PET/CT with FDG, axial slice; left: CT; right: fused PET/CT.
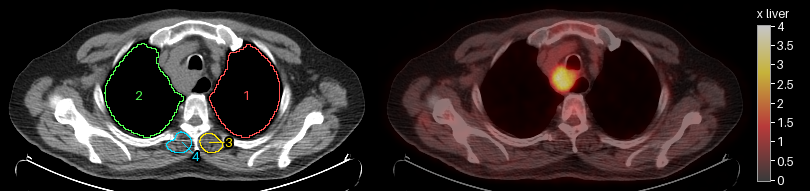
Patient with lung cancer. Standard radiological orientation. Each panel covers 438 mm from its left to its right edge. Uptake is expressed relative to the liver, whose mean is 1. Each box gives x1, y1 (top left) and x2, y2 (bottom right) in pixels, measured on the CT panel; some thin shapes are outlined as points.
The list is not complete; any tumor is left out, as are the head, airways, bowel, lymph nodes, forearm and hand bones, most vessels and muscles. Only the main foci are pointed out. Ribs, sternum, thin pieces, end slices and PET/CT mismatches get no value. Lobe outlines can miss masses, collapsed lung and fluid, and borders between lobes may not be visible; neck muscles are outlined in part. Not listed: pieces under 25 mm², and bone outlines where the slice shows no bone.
Chest.
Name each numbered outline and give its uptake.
1: left upper lobe, mean uptake 0.1 times the liver's
2: right upper lobe, mean uptake 0.2 times the liver's
3: left deep back muscles, mean uptake 0.4 times the liver's
4: right deep back muscles, mean uptake 0.3 times the liver's
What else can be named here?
Right humerus: x1=52 y1=96 x2=73 y2=111
Left scapula: outline 312,111 321,112 323,120 311,125 303,138 291,147 286,165 279,164 282,150 279,146 267,147 249,164 254,151 263,147 266,142 287,141 292,137; mean uptake 0.4 times the liver's
Right scapula: outline 73,104 92,123 121,143 128,155 110,137 93,135 90,144 99,161 92,161 88,148 76,138 74,128 68,123 59,122 55,117 57,110; mean uptake 0.5 times the liver's
Sternum: x1=165 y1=20 x2=219 y2=41
Vertebrae (parts of two levels): x1=181 y1=96 x2=210 y2=151 and x1=170 y1=133 x2=175 y2=139; mean uptake 0.8 times the liver's
Right ribs: x1=113 y1=42 x2=130 y2=65 and x1=95 y1=87 x2=103 y2=109 and outline 111,126 136,139 155,138 167,131 169,131 169,135 168,138 152,144 136,145 120,138 111,129
Left ribs: x1=231 y1=37 x2=242 y2=50 and x1=255 y1=41 x2=274 y2=63 and x1=280 y1=89 x2=289 y2=113 and x1=223 y1=135 x2=266 y2=147
There is a focus of increased uptake in the chest, near the midline, next to the right upper lobe (peak uptake 3.6 times the liver's mean), at x1=172 y1=64 x2=199 y2=91.